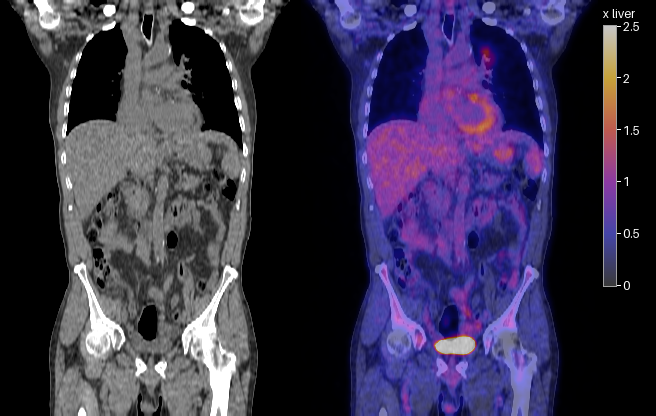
[18F]FDG PET/CT, coronal view; CT on the left, PET fused with CT on the right.
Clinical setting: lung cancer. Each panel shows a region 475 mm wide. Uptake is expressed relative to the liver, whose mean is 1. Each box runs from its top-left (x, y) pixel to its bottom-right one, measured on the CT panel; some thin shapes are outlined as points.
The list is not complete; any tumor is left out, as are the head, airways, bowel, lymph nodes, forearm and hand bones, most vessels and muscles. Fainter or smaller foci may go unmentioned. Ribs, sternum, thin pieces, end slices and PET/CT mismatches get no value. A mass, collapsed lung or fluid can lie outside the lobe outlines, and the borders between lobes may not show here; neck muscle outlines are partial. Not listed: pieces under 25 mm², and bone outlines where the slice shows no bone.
The plane lies in the middle of the trunk.
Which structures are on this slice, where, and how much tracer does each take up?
The urinary bladder is at (132, 338) to (172, 352), peak above 2.5 times the liver's mean, the top of the scale. Liver (65, 122) to (157, 218) and (197, 131) to (216, 140) and (180, 141) to (186, 143): mean uptake on this slice 1.0 times the whole liver's mean. The left lower lobe is at (205, 94) to (240, 143), mean uptake 0.2 times the liver's. Right lower lobe at (67, 119) to (77, 130) and (103, 113) to (112, 118). Right middle lobe (68, 88) to (118, 121): mean uptake 0.3 times the liver's. Left upper lobe, (170, 22) to (231, 112), mean uptake 0.3 times the liver's. Right upper lobe, (72, 28) to (125, 93), mean uptake 0.3 times the liver's. Pancreas (125, 185) to (147, 218) and (178, 175) to (202, 190): mean uptake 0.7 times the liver's. The spleen is at (221, 147) to (240, 177), mean uptake 0.9 times the liver's. The stomach is at (168, 138) to (210, 171), mean uptake 0.9 times the liver's. Myocardium: (175, 100) to (198, 130) and (157, 122) to (178, 133). Left atrium at (153, 103) to (169, 121). Right atrium (118, 97) to (148, 127): mean uptake 0.8 times the liver's. Left ventricle (159, 103) to (191, 130): mean uptake 1.0 times the liver's. The aorta is at (153, 175) to (167, 259) and (143, 44) to (169, 65) and (144, 88) to (150, 96), mean uptake 0.7 times the liver's. Left iliac artery at (183, 310) to (186, 315). The right iliac artery is at (122, 310) to (126, 315). Left external iliac vein: (181, 316) to (185, 321). Right external iliac vein: (121, 316) to (126, 321). The inferior vena cava is at (135, 131) to (141, 137). Pulmonary artery, (143, 66) to (172, 83), mean uptake 0.8 times the liver's. Left gluteus medius, (229, 282) to (245, 343), mean uptake 0.4 times the liver's. The right gluteus medius is at (61, 288) to (78, 331), mean uptake 0.5 times the liver's. The left gluteus minimus is at (217, 291) to (231, 346), mean uptake 0.4 times the liver's. The right gluteus minimus is at (77, 282) to (87, 327), mean uptake 0.5 times the liver's. The left iliopsoas is at (184, 282) to (219, 321) and (203, 375) to (209, 384), mean uptake 0.4 times the liver's. Right iliopsoas, (93, 288) to (119, 321) and (87, 360) to (101, 377), mean uptake 0.4 times the liver's. The left ilium and acetabulum are at outline (225, 266) (235, 269) (237, 274) (236, 277) (231, 278) (231, 281) (219, 297) (213, 316) (214, 334) (200, 334) (195, 340) (189, 341) (187, 352) (184, 352) (181, 338) (185, 328) (187, 325) (191, 325) (195, 319) (199, 319) (207, 307) (210, 306) (221, 287), mean uptake 0.7 times the liver's. Left pubic bone: (154, 360) to (166, 377). The right ilium and acetabulum are at outline (80, 263) (85, 266) (89, 287) (93, 291) (93, 296) (102, 315) (105, 319) (109, 319) (110, 322) (115, 322) (123, 332) (124, 343) (119, 349) (113, 349) (109, 338) (105, 337) (104, 334) (99, 334) (98, 331) (94, 331) (94, 328) (91, 327) (89, 297) (80, 275) (77, 271) (74, 271) (75, 266) (79, 266), mean uptake 0.8 times the liver's. Right pubic bone at (135, 357) to (145, 374). Left clavicle at (182, 3) to (193, 12). Right clavicle: (104, 6) to (114, 15). The left femur is at (191, 332) to (235, 415), mean uptake 0.4 times the liver's. The right femur is at (86, 328) to (109, 356) and (78, 407) to (85, 415), mean uptake 0.4 times the liver's. Left humerus (240, 0) to (264, 24): mean uptake 0.3 times the liver's. The right humerus is at (34, 0) to (59, 27), mean uptake 0.3 times the liver's. The left scapula is at (225, 9) to (227, 12). Right ribs: (103, 22) to (114, 30) and (87, 34) to (93, 40) and (76, 53) to (80, 62) and (71, 69) to (75, 77) and (67, 88) to (70, 96) and (64, 103) to (68, 115) and (63, 125) to (66, 137) and (61, 153) to (65, 162) and (66, 178) to (71, 190). Left ribs: (183, 19) to (194, 24) and (206, 28) to (211, 33) and (220, 44) to (224, 52) and (226, 63) to (231, 71) and (232, 81) to (236, 90) and (235, 97) to (240, 108) and (239, 116) to (243, 130) and (243, 144) to (246, 155) and (241, 169) to (244, 180).
There is a focus of increased uptake in the left lung field, in or next to the left upper lobe (peak uptake 1.4 times the liver's mean), at (183, 50) to (186, 55).